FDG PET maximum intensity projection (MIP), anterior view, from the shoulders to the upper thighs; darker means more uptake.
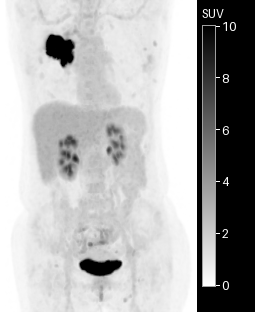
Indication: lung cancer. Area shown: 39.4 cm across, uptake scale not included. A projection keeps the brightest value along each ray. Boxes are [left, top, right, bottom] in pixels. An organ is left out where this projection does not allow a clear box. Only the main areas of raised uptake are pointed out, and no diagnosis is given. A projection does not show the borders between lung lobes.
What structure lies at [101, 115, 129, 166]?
Left kidney, peak SUV 7.5 in this picture.
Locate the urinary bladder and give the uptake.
At [78, 256, 123, 277]; peak above SUV 10, the top of the scale.
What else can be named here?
Spleen: [108, 107, 146, 133]; projected value about SUV 2.0
Right kidney: [53, 129, 82, 183]; peak SUV 8.9 in this picture
Liver: [32, 104, 117, 187]; projected value about SUV 2.8
Increased uptake in the right lung field, in or next to the right upper lobe covers [44, 33, 75, 69] (peak above SUV 10, the top of the scale).
Further areas of uptake project over the abdomen or pelvis at [99, 240, 106, 245] and [88, 242, 92, 246]; highest among them: peak SUV 5.6 in this picture.